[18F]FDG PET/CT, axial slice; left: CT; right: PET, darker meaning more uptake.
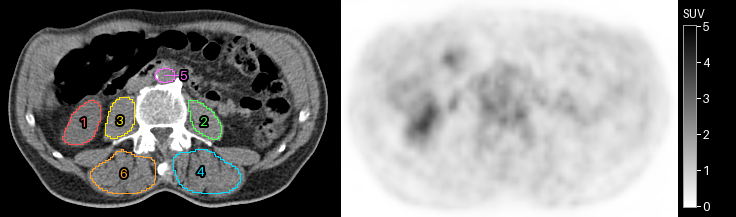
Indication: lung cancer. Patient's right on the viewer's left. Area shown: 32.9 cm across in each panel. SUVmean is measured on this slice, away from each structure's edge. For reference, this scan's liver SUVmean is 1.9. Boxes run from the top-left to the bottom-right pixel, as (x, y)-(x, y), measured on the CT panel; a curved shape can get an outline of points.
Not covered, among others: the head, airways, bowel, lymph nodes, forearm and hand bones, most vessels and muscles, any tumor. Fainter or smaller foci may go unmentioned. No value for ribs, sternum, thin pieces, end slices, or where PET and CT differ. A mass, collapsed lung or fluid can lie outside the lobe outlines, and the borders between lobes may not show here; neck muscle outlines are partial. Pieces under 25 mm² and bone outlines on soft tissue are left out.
The slice passes through the abdomen.
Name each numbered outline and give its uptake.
1: right kidney, SUVmean 2.8, above the liver
2: left psoas, SUVmean 0.8
3: right psoas, SUVmean 0.8
4: left deep back muscles, SUVmean 0.8
5: aorta, SUVmean 1.8, similar to the liver
6: right deep back muscles, SUVmean 0.7
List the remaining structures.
Liver: (47, 96)-(54, 105)
Inferior vena cava: (136, 79)-(149, 87)
Vertebrae (parts of two levels): outline (175, 82) (180, 83) (180, 96) (186, 106) (183, 127) (211, 144) (192, 136) (189, 139) (191, 145) (185, 147) (175, 136) (170, 136) (175, 130) (171, 125) (150, 127) (154, 138) (147, 138) (143, 150) (138, 153) (133, 150) (135, 143) (131, 138) (113, 144) (138, 130) (136, 105) (142, 89) and (145, 140)-(154, 151) and (172, 140)-(180, 150) and (158, 163)-(164, 173); SUVmean 1.9
Right ribs: (27, 116)-(34, 124) and (53, 152)-(61, 156)
Left rib: (299, 111)-(308, 119)